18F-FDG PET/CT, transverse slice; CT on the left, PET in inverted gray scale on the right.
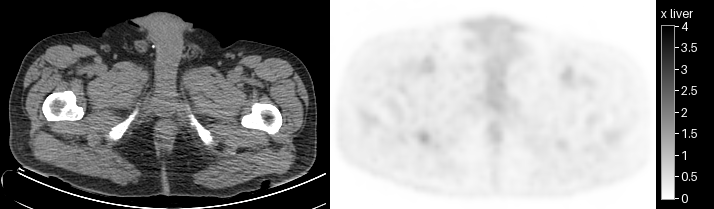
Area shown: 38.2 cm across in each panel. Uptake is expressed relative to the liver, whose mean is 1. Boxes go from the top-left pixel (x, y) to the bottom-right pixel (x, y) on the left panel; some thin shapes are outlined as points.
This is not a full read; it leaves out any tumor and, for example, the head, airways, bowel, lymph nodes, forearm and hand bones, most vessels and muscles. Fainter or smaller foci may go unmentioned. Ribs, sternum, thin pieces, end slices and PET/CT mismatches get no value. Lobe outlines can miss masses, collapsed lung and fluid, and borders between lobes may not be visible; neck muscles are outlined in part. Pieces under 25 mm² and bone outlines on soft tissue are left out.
The slice passes through the pelvis.
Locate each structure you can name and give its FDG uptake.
Outlined structures:
- Left gluteus maximus: (196, 147) to (291, 186); about 0.3 x liver
- Right gluteus maximus: (32, 133) to (137, 182); about 0.3 x liver
- Right iliopsoas muscle: (72, 81) to (81, 93)
- Left ischiopubic ramus and ischium: outline (189, 115) (192, 115) (196, 121) (209, 132) (211, 137) (209, 144) (203, 141) (195, 127) (191, 124)
- Right ischium: outline (133, 113) (135, 113) (133, 118) (121, 136) (117, 139) (111, 138) (109, 133) (112, 128) (126, 120)
- Left femur: (242, 103) to (282, 133); about 0.3 x liver
- Right femur: (42, 91) to (82, 120); about 0.4 x liver